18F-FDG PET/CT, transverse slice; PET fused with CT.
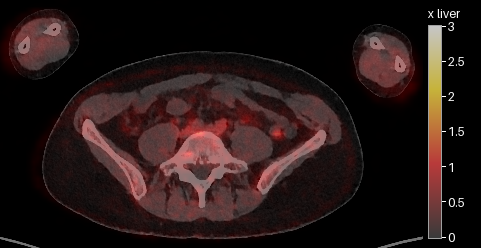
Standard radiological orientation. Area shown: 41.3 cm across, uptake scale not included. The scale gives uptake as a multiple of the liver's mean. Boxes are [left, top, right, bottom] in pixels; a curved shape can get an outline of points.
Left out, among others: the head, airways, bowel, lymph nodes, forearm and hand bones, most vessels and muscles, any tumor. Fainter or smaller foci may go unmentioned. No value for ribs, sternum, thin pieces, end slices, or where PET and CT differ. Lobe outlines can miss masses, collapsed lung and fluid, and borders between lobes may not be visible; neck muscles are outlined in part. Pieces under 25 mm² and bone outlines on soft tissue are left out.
Level of the iliac crests.
[{"structure": "left common iliac artery", "location": "[216, 121, 226, 131]"}, {"structure": "right iliac artery", "location": "[192, 118, 203, 128]"}, {"structure": "left iliac vein", "location": "[203, 124, 220, 134]"}, {"structure": "right iliac vein", "location": "[181, 127, 191, 137]"}, {"structure": "left deep back muscles", "location": "[209, 183, 257, 219]", "uptake": "mean uptake 0.2 times the liver's"}, {"structure": "right deep back muscles", "location": "[146, 179, 195, 219]", "uptake": "mean uptake 0.3 times the liver's"}, {"structure": "left gluteus medius", "location": "[283, 163, 300, 177]"}, {"structure": "right gluteus medius", "location": "outline 90,144 105,152 122,169 128,181 128,188 124,188 90,152", "uptake": "mean uptake 0.2 times the liver's"}, {"structure": "left psoas", "location": "[230, 126, 269, 160]", "uptake": "mean uptake 0.3 times the liver's"}, {"structure": "right psoas", "location": "[140, 124, 177, 160]", "uptake": "mean uptake 0.3 times the liver's"}, {"structure": "right iliacus", "location": "[110, 141, 134, 163]"}, {"structure": "left ilium", "location": "outline 320,129 325,130 322,145 293,160 275,176 263,194 256,186 264,170 299,149", "uptake": "mean uptake 0.5 times the liver's"}, {"structure": "right ilium", "location": "outline 86,118 121,158 139,170 146,189 140,199 133,195 123,169 100,146 84,137", "uptake": "mean uptake 0.6 times the liver's"}, {"structure": "vertebra", "location": "outline 200,132 217,136 233,158 246,164 245,171 224,172 222,177 213,178 205,190 203,206 200,206 200,196 191,183 180,180 177,171 164,174 160,168 190,135", "uptake": "mean uptake 0.6 times the liver's"}]